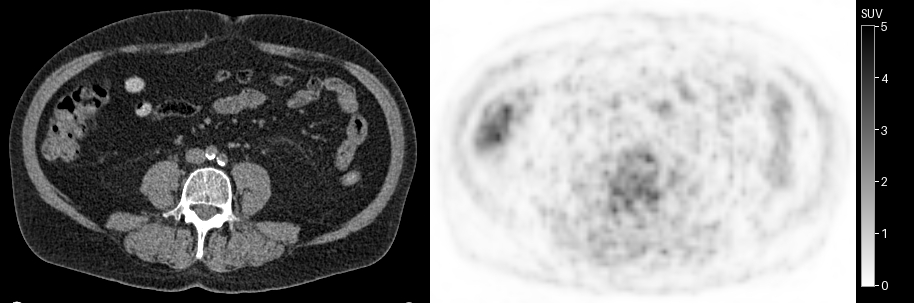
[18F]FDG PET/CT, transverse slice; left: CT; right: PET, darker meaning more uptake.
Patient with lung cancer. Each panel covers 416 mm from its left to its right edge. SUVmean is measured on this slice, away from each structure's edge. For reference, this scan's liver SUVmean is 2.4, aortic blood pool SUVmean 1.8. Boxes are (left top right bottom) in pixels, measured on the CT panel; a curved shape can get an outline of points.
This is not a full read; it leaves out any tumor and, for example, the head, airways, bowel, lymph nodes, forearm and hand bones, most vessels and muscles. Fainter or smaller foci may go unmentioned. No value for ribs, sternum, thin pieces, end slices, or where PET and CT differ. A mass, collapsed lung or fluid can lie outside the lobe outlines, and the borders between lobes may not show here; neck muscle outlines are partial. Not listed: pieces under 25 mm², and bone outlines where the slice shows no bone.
The slice passes through the abdomen.
[{"structure": "left common iliac artery", "location": "(218 153 228 165)"}, {"structure": "right common iliac artery", "location": "(206 146 217 159)"}, {"structure": "inferior vena cava", "location": "(186 147 205 163)", "uptake": "SUVmean 1.8, below the liver"}, {"structure": "left deep back muscles", "location": "(207 226 277 269)", "uptake": "SUVmean 0.9"}, {"structure": "right deep back muscles", "location": "(127 221 194 265)", "uptake": "SUVmean 1.1"}, {"structure": "left psoas", "location": "(233 163 268 214)", "uptake": "SUVmean 1.1"}, {"structure": "right psoas", "location": "(146 161 180 206)", "uptake": "SUVmean 1.0"}, {"structure": "vertebra", "location": "outline 209,167 220,170 228,178 231,187 229,208 235,219 231,222 224,220 220,226 207,229 201,244 201,256 196,257 198,229 195,224 187,222 185,214 175,219 174,214 164,216 164,213 175,209 181,202 182,190 190,175 195,170", "uptake": "SUVmean 2.2"}]